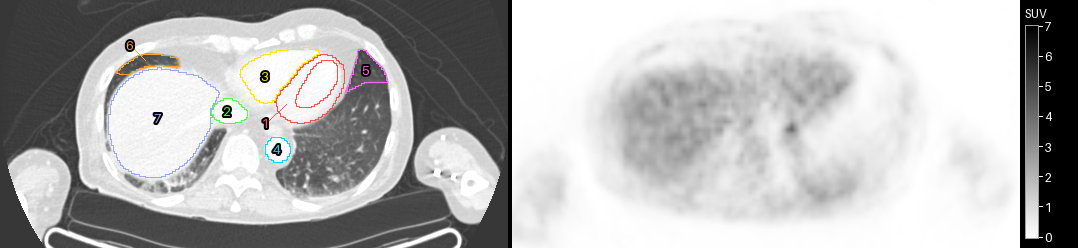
PET/CT with FDG, transverse slice (lung window); CT on the left, PET in inverted gray scale on the right.
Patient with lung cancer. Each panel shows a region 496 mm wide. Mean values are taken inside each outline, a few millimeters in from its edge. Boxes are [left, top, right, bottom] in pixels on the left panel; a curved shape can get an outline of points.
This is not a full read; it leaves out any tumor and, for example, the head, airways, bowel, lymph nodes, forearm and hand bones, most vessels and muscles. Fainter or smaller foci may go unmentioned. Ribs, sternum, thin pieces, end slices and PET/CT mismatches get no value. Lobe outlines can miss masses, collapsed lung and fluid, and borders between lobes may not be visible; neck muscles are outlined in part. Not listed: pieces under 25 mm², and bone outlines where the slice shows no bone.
Lower chest and upper abdomen.
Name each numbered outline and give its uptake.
1: myocardium, SUVmean 1.8
2: inferior vena cava, SUVmean 1.7
3: right ventricle, SUVmean 1.6
4: aorta, SUVmean 1.3
5: left upper lobe, SUVmean 0.1
6: right middle lobe
7: liver, SUVmean 2.3
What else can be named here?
Left lower lobe: [276, 83, 390, 199]; SUVmean 0.7
Right lower lobe: outline 214,129 226,129 226,133 204,173 192,185 169,193 151,193 126,179 125,174 129,174 152,183 172,177 194,159 and [105, 74, 127, 114] and [106, 143, 110, 149]; SUVmean 1.1
Right atrium: [228, 75, 255, 102]
Left ventricle: [296, 61, 336, 106]; SUVmean 2.1
Left deep back muscles: [242, 192, 287, 214]; SUVmean 1.3
Right deep back muscles: [191, 187, 230, 208]; SUVmean 0.8
Left humerus: [461, 171, 487, 195]; SUVmean 0.3
Sternum: [253, 39, 278, 48]
Vertebrae (parts of two levels): [223, 135, 258, 171] and [216, 175, 261, 194] and [231, 201, 239, 210]; SUVmean 1.5
Right ribs: [128, 43, 152, 56] and [100, 67, 112, 89] and [97, 106, 102, 131] and [103, 154, 119, 180] and [153, 195, 183, 205]
Left ribs: [367, 43, 384, 63] and [390, 90, 396, 109] and [385, 132, 393, 154] and [354, 172, 375, 194] and [293, 200, 314, 209]